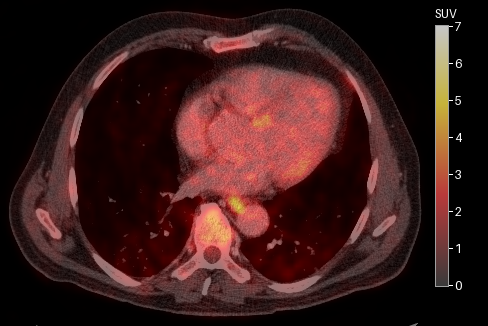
[18F]FDG PET/CT, transverse slice; fused image.
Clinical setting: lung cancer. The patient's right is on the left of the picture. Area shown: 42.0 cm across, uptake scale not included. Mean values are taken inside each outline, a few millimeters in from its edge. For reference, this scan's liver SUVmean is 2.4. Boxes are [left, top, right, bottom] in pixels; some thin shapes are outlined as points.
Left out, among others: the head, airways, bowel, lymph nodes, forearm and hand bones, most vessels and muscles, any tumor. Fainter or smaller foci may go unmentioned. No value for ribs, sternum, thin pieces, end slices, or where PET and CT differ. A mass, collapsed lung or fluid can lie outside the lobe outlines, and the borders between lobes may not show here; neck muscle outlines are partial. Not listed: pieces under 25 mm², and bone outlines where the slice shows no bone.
The slice passes through the chest.
The left lower lobe is at [242, 182, 366, 279] and [269, 269, 278, 279], SUVmean 0.6, well below the liver. Right lower lobe, [76, 140, 200, 276], SUVmean 0.7, well below the liver. Right middle lobe [76, 50, 210, 170]: SUVmean 0.5, well below the liver. Left upper lobe outline 356,96 366,120 369,145 366,189 358,189 349,182 333,181 294,190 293,187 306,180 325,160 341,152: SUVmean 0.5, well below the liver. Myocardium, outline 305,77 327,80 337,90 341,103 340,122 334,141 320,164 300,181 281,184 274,181 274,174 298,167 321,141 330,119 330,96 323,87 305,87 284,103 267,126 256,126 248,121 248,117 279,90, SUVmean 2.1, similar to the liver. Left atrium [198, 148, 272, 192]: SUVmean 2.0, below the liver. Right atrium [173, 90, 213, 156]: SUVmean 1.8, below the liver. Left ventricle [241, 87, 330, 175]: SUVmean 2.1, similar to the liver. Right ventricle [207, 63, 306, 116]: SUVmean 1.6, below the liver. Aorta [210, 114, 243, 147] and [236, 205, 269, 236]: SUVmean 2.0, below the liver. Left deep back muscles, [211, 273, 255, 299], SUVmean 0.6. Right deep back muscles, [162, 271, 203, 296], SUVmean 0.7. Left scapula at [374, 216, 394, 235]. Right scapula at [36, 209, 60, 237]. Sternum at [213, 33, 252, 51]. The vertebrae (parts of two levels) are at [176, 204, 247, 281] and [202, 278, 210, 294], SUVmean 3.0. Right ribs at [94, 53, 127, 87] and [70, 108, 83, 146] and [70, 168, 76, 207] and outline 94,254 117,271 139,283 130,286 117,281 99,266. Left ribs at [347, 71, 370, 121] and [367, 160, 377, 192] and [351, 208, 367, 243] and [232, 247, 238, 258] and [270, 276, 318, 292].
There is a focus of increased uptake in the chest, left of the midline, next to the aorta and the left atrium (peak SUV 4.9 in this picture), at [228, 197, 242, 211].